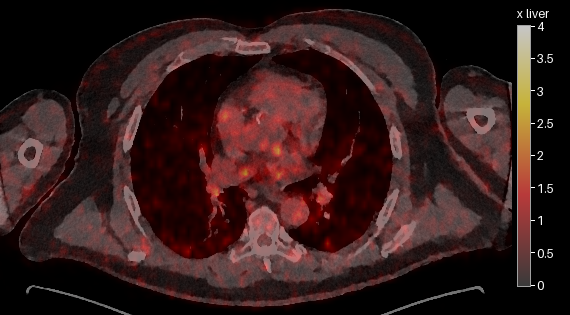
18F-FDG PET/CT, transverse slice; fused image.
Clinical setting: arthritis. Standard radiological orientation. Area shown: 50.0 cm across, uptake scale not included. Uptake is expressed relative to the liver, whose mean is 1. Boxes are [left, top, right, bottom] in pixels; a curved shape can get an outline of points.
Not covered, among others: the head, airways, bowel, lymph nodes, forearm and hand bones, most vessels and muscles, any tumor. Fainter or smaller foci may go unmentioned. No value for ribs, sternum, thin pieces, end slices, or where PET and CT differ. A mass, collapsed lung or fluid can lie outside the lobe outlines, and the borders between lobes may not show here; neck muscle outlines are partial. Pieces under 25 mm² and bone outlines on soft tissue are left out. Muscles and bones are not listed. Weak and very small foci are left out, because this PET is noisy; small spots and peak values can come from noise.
The slice passes through the chest.
Anatomy and uptake:
- Left lower lobe: [290, 198, 378, 252]; mean uptake 0.5 times the liver's
- Right lower lobe: [144, 192, 244, 258]; mean uptake 0.5 times the liver's
- Right middle lobe: [130, 55, 258, 194]; mean uptake 0.3 times the liver's
- Left upper lobe: [275, 47, 392, 207]; mean uptake 0.3 times the liver's
- Right upper lobe: [130, 165, 191, 214] and [199, 53, 215, 58]; mean uptake 0.4 times the liver's
- Myocardium: [286, 90, 327, 144]; mean uptake 0.6 times the liver's
- Left atrium: [266, 151, 293, 170]
- Right atrium: [217, 99, 243, 147]; mean uptake 1.1 times the liver's
- Right ventricle: [248, 71, 303, 121]; mean uptake 0.8 times the liver's
- Aorta: [244, 121, 280, 149] and [279, 198, 309, 226]; mean uptake 0.9 times the liver's
- Pulmonary artery: [212, 174, 242, 189]